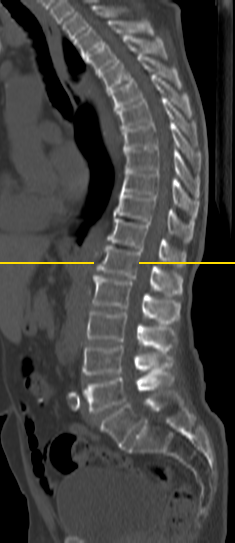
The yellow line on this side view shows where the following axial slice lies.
The line crosses the L1 vertebral body.
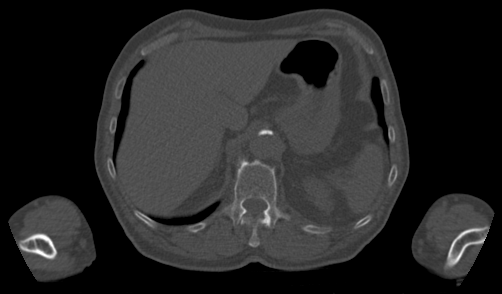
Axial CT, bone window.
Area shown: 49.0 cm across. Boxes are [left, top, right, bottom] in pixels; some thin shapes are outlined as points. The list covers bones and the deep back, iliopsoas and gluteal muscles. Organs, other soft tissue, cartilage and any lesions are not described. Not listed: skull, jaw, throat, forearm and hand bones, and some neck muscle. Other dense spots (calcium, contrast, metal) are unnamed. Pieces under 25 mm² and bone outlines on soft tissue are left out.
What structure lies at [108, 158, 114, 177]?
Right 10th rib.
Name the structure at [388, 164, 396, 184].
Left 10th rib.
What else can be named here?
Right 9th rib: [109, 118, 116, 132]
Left 12th rib: [302, 225, 330, 232]
L1 vertebra: [222, 156, 290, 228]
Right deep back muscles: [177, 222, 245, 255]
Right 11th rib: [134, 210, 153, 226]
Left 9th rib: [388, 125, 394, 141]
Left deep back muscles: [263, 222, 322, 257]
Right 8th rib: [115, 76, 125, 97]
Part of T12: [249, 227, 259, 246] and [260, 218, 267, 224] and [242, 218, 248, 223]
Left humerus: [446, 226, 488, 267]
Right humerus: [19, 232, 56, 259]
Right 12th rib: [186, 222, 206, 231]
Left 11th rib: [354, 215, 371, 228]
Left 8th rib: [380, 79, 388, 103]